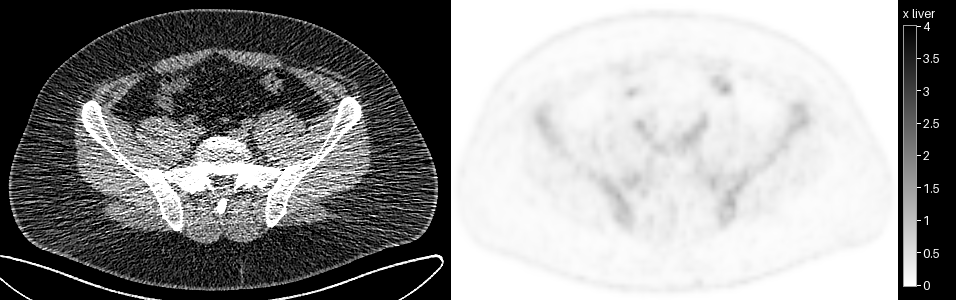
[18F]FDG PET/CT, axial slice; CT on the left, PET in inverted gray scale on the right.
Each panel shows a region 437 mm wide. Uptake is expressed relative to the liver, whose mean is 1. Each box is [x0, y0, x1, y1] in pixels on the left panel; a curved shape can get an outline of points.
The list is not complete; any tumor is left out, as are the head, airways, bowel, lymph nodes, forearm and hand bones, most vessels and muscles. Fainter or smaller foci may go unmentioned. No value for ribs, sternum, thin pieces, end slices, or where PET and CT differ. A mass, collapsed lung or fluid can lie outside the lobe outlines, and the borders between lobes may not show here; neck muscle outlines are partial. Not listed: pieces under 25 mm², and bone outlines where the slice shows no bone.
Pelvis.
Outlined structures:
- Left iliac artery: [242, 119, 253, 129]
- Right iliac artery: [183, 116, 195, 126]
- Left iliac vein: [230, 128, 249, 143]
- Right iliac vein: [187, 127, 199, 140]
- Left paraspinal muscles: [228, 196, 261, 240]; about 0.2 x liver
- Right paraspinal muscles: [187, 196, 218, 240]; about 0.3 x liver
- Left gluteus maximus: [296, 207, 330, 221]
- Right gluteus maximus: [102, 202, 158, 230]; about 0.2 x liver
- Left gluteus medius: [293, 124, 367, 206]; about 0.3 x liver
- Right gluteus medius: [74, 131, 156, 212]; about 0.2 x liver
- Left iliopsoas muscle: [253, 105, 336, 163]; about 0.3 x liver
- Right iliopsoas muscle: [105, 114, 182, 166]; about 0.3 x liver
- Left iliac bone: outline 344,96 353,97 358,102 359,120 323,160 299,179 287,199 286,212 276,224 268,227 265,221 268,191 288,165 307,161 322,147; about 0.8 x liver
- Right iliac bone: outline 91,99 98,101 105,127 119,150 139,167 161,170 164,180 179,197 181,229 174,230 163,218 150,187 119,163 83,126 83,105; about 0.7 x liver
- Sacrum: [163, 159, 279, 193]; about 0.6 x liver
- Vertebra: [205, 137, 241, 147] and [217, 199, 224, 212]